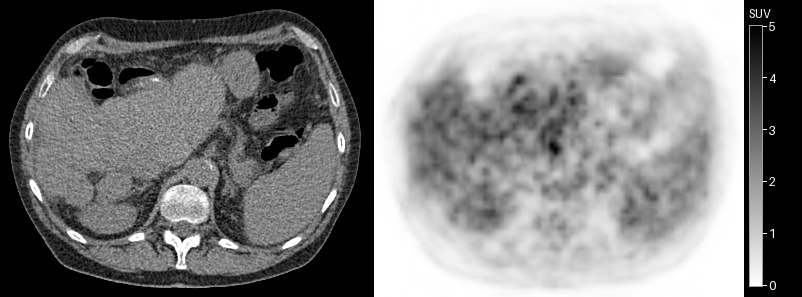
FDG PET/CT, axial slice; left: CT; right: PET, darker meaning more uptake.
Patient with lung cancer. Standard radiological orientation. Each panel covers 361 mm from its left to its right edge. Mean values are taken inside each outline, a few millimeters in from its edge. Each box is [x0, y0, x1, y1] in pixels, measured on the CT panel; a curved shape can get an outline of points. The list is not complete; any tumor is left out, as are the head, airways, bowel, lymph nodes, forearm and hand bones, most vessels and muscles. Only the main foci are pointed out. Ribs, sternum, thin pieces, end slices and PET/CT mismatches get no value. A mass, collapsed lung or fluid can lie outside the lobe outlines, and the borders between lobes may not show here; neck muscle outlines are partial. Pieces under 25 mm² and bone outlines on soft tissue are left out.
Abdominal level.
The left adrenal is at [222, 174, 235, 196]. The right adrenal is at [131, 181, 152, 193]. Right kidney [79, 184, 137, 233]: mean SUV 2.6. Liver [36, 66, 224, 206]: mean SUV 2.6. The pancreas is at [230, 135, 257, 182], mean SUV 1.9. Spleen [244, 124, 335, 243]: mean SUV 2.2. Stomach with its contents [216, 53, 260, 97]: mean SUV 2.1. Aorta, [187, 158, 218, 185], mean SUV 2.0. The IVC is at [130, 147, 163, 179], mean SUV 1.9. Portal or splenic vein: [230, 163, 237, 171]. Left paraspinal muscles [188, 246, 266, 273]: mean SUV 0.9. Right paraspinal muscles [99, 243, 172, 270]: mean SUV 1.0. The vertebrae (parts of two levels) are at [164, 184, 207, 205] and [164, 231, 170, 240] and [167, 235, 197, 268] and [194, 235, 200, 243]. The right ribs are at [39, 80, 52, 96] and [25, 121, 32, 137] and [30, 180, 41, 200] and [67, 229, 84, 242] and [128, 233, 145, 240]. Left ribs at [330, 83, 338, 105] and [338, 132, 343, 151] and [322, 189, 335, 211] and [284, 237, 300, 248] and [218, 239, 237, 248].